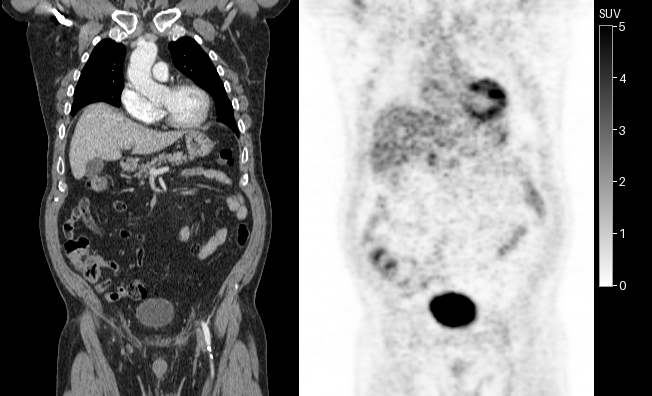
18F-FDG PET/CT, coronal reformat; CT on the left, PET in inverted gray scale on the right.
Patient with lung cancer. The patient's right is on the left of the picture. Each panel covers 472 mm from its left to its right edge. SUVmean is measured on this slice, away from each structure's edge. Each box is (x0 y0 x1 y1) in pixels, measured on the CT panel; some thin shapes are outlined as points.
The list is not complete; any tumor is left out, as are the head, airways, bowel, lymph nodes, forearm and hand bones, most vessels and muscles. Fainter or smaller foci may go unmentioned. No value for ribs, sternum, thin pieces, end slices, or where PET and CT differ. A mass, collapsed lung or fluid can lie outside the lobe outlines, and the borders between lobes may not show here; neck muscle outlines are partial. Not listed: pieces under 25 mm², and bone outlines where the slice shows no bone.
The plane lies in the middle of the trunk.
Urinary bladder, (137 298 172 327), peak over SUV 5, where the scale ends. The gallbladder is at (84 158 102 175), SUVmean about 1.7, similar to the liver. Liver, (70 103 184 177), SUVmean about 2.0. Right middle lobe (70 83 123 115): SUVmean about 0.5, well below the liver. Left upper lobe, outline 181,38 193,39 210,60 219,80 223,84 224,93 231,105 237,136 232,128 218,121 216,103 205,86 195,78 186,76 179,68 173,65 168,45 171,41 177,41, SUVmean about 0.5, well below the liver. Right upper lobe, (78 39 125 83), SUVmean about 0.5, well below the liver. Pancreas outline 173,152 181,152 183,156 191,159 187,159 177,166 174,162 171,164 167,160 166,162 161,162 160,166 150,168 147,175 141,175 140,177 135,175 141,165 149,163 161,154 172,154: SUVmean about 1.2, below the liver. Stomach, (185 131 212 157), SUVmean about 1.5, below the liver. The myocardium is at outline 180,81 189,81 197,84 205,90 205,93 210,98 210,110 208,111 207,119 198,127 171,127 166,123 162,115 159,105 165,107 172,119 178,122 189,124 200,117 203,110 203,99 197,91 191,87 181,87 176,91 167,89 170,84 179,83, SUVmean about 2.9, above the liver. The right atrium is at (120 84 160 123), SUVmean about 1.7, similar to the liver. Left ventricle, (159 88 202 123), SUVmean about 3.0, above the liver. Aorta (128 43 163 100): SUVmean about 1.5, below the liver. Left femoral artery at (202 323 210 342). The left femoral vein is at (196 328 203 344). Portal and splenic vein: (149 167 167 175) and (125 146 130 149). The pulmonary artery is at (152 62 167 80), SUVmean about 1.7, similar to the liver. Left iliopsoas at (218 295 234 333). Left clavicle, (154 8 179 31), SUVmean about 1.2. Right clavicle, (112 11 136 33), SUVmean about 1.0. The right ribs are at (108 28 113 37) and (93 38 99 44) and (82 53 87 61) and (74 71 79 80) and (68 86 73 97) and (65 103 69 113) and (59 126 64 138) and (57 158 63 174). Left ribs: (173 26 183 37) and (194 36 201 44) and (208 51 215 59) and (217 66 223 74) and (224 81 229 91) and (232 99 238 110) and (238 120 243 132) and (241 148 246 162) and (244 175 246 181).